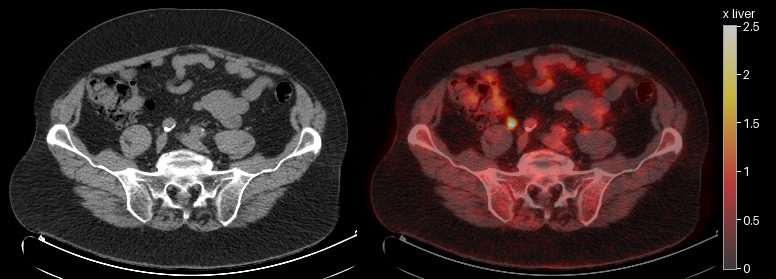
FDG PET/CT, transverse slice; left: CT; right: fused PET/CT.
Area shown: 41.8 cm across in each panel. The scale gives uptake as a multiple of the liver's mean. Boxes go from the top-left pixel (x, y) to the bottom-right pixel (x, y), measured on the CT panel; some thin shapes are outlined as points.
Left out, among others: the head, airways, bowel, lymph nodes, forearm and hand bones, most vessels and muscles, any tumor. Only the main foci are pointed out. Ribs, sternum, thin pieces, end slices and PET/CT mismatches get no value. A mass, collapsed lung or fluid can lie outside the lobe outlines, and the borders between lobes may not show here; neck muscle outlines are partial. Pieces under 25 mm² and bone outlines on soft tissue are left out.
Pelvic level.
| Structure | Location | Uptake |
|---|---|---|
| left iliac artery | (191, 125) to (206, 137) | - |
| right iliac artery | (162, 118) to (174, 131) | - |
| left iliac vein | (180, 134) to (206, 151) | mean uptake 0.8 times the liver's |
| right iliac vein | (156, 134) to (166, 150) | - |
| left deep back muscles | (192, 209) to (216, 230) | mean uptake 0.3 times the liver's |
| right deep back muscles | (152, 208) to (179, 228) | mean uptake 0.6 times the liver's |
| left gluteus maximus | (240, 191) to (282, 221) | mean uptake 0.3 times the liver's |
| right gluteus maximus | (75, 187) to (131, 225) | mean uptake 0.4 times the liver's |
| left gluteus medius | outline (306, 153) (312, 154) (313, 159) (296, 180) (253, 198) (245, 197) (246, 190) (257, 178) (276, 172) | mean uptake 0.3 times the liver's |
| right gluteus medius | outline (56, 148) (68, 152) (85, 165) (115, 181) (122, 187) (124, 196) (116, 198) (102, 189) (66, 175) (53, 155) (52, 151) | mean uptake 0.4 times the liver's |
| left psoas | (215, 131) to (252, 157) | mean uptake 0.3 times the liver's |
| left iliacus | outline (294, 134) (298, 134) (297, 145) (275, 164) (255, 169) (240, 166) (241, 162) (256, 156) (270, 157) (277, 154) | mean uptake 0.3 times the liver's |
| right iliopsoas | (93, 126) to (150, 169) | mean uptake 0.4 times the liver's |
| left ilium | outline (304, 128) (310, 128) (318, 135) (318, 150) (291, 157) (275, 170) (254, 176) (242, 191) (235, 216) (224, 225) (219, 219) (217, 202) (220, 192) (235, 178) (237, 170) (255, 174) (275, 167) (298, 146) | mean uptake 0.6 times the liver's |
| right ilium | outline (57, 124) (64, 125) (74, 146) (95, 162) (113, 171) (131, 170) (131, 178) (150, 200) (151, 216) (148, 220) (143, 222) (129, 211) (127, 195) (116, 176) (47, 140) (49, 132) | mean uptake 0.7 times the liver's |
| sacrum | (132, 163) to (236, 208) and (183, 210) to (188, 217) | mean uptake 0.6 times the liver's |
| vertebra | (160, 151) to (203, 163) | - |
There is also increased uptake at (147, 119) to (153, 127) (peak over 2.5 x liver, where the scale ends), outside the named organs.